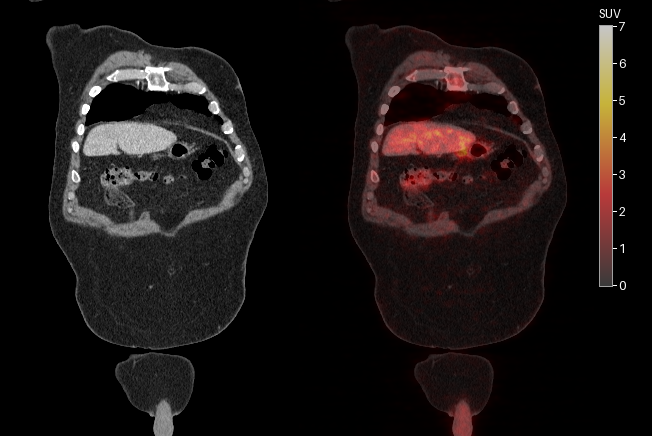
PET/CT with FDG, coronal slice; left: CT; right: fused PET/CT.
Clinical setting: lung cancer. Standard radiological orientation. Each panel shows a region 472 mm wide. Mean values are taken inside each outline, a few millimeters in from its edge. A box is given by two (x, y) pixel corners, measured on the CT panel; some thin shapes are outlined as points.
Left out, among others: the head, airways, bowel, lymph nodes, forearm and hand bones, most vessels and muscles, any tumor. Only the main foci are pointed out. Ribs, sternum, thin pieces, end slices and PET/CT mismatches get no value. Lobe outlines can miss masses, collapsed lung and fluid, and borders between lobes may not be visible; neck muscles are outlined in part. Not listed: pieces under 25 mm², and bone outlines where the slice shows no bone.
The plane lies in the front part of the trunk.
Structures:
- Liver: (82, 122)-(176, 155); SUVmean 2.3
- Right middle lobe: (86, 91)-(165, 124); SUVmean 0.3
- Left upper lobe: (169, 93)-(210, 113) and (216, 116)-(222, 122)
- Right upper lobe: (104, 84)-(165, 96)
- Stomach: (167, 141)-(191, 159) and (152, 154)-(158, 159); SUVmean 1.2; within 1 cm of its outline or inside it: peak SUV 4.0 in this picture
- Sternum: (144, 66)-(167, 89)
- Right ribs: (107, 71)-(116, 79) and (89, 86)-(99, 96) and (82, 104)-(88, 113) and (78, 124)-(83, 133) and (72, 141)-(77, 151) and (71, 170)-(79, 181)
- Left rib: (213, 101)-(218, 113)